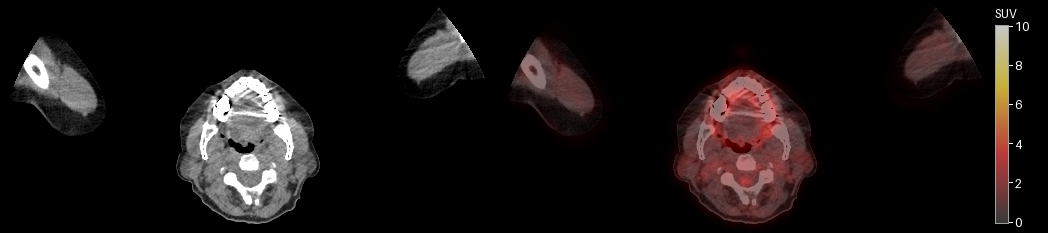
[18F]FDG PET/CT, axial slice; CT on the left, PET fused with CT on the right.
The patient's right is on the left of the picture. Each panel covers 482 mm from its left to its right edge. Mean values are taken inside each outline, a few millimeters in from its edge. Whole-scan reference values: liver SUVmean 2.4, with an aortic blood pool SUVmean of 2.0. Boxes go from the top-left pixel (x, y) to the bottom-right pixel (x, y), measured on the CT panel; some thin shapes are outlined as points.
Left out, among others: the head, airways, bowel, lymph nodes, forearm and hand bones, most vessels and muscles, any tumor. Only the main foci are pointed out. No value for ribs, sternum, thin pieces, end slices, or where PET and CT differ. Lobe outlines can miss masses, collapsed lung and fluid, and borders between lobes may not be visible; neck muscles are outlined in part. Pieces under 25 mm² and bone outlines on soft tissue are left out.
Level of the upper cervical spine.
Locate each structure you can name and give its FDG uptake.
The right humerus is at (25, 55) to (47, 87), SUVmean about 0.8. Cervical vertebrae (parts of two levels): (239, 155) to (258, 169) and (263, 171) to (275, 181) and (224, 173) to (234, 182) and outline (235, 178) (243, 187) (248, 189) (257, 186) (263, 179) (268, 180) (268, 182) (259, 194) (252, 191) (247, 193) (251, 198) (251, 202) (248, 203) (241, 193) (228, 183).
There is a focus of increased uptake at the level of the upper neck, left of the midline, in front of the spine (peak SUV 4.1 in this picture), at (265, 126) to (272, 136).